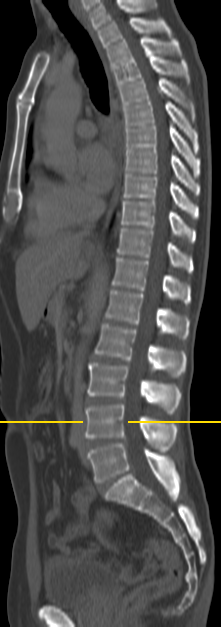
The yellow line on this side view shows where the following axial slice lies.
The line runs through the body of L4.
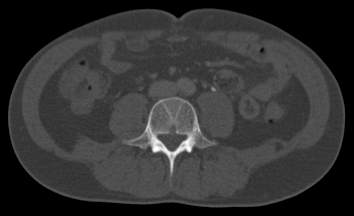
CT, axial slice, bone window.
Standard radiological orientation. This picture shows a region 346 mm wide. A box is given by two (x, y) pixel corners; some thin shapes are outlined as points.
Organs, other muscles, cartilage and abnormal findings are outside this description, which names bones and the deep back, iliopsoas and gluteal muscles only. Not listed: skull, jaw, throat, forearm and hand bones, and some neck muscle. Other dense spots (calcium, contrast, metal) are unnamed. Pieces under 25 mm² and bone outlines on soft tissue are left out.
| Structure | Location |
|---|---|
| L4 vertebra | outline (169, 97) (179, 97) (191, 104) (200, 133) (216, 144) (194, 146) (190, 152) (183, 150) (178, 153) (174, 157) (171, 175) (171, 164) (165, 153) (154, 152) (150, 144) (140, 147) (124, 143) (124, 140) (136, 139) (144, 132) (152, 107) (158, 100) |
| left deep back muscles | (177, 151)-(245, 196) |
| right deep back muscles | (97, 150)-(166, 195) |
| left psoas | (200, 93)-(233, 136) |
| right psoas | (112, 94)-(146, 135) |